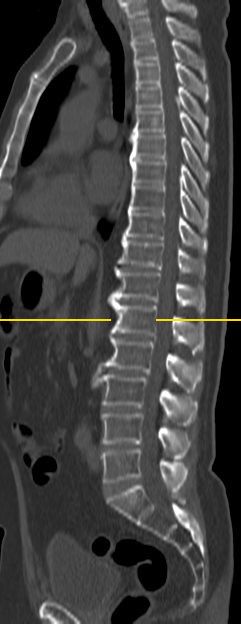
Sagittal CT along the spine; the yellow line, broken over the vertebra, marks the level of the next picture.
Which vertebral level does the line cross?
The line crosses the L1 vertebral body.
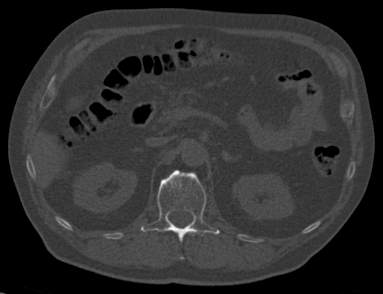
Transverse CT slice, bone window.
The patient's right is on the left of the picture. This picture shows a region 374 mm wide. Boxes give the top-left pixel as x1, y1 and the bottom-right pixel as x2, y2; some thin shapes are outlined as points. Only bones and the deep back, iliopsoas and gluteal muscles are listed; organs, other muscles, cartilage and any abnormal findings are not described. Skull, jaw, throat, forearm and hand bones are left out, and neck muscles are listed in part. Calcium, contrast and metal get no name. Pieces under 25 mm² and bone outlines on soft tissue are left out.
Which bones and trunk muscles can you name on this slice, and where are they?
| Structure | Location |
|---|---|
| L1 | x1=141 y1=170 x2=218 y2=241 |
| left rib 9 | x1=343 y1=112 x2=353 y2=119 |
| left rib 10 | x1=347 y1=160 x2=355 y2=178 |
| left rib 11 | x1=303 y1=221 x2=319 y2=232 |
| left rib 12 | x1=239 y1=234 x2=262 y2=241 |
| right rib 9 | x1=40 y1=86 x2=52 y2=107 |
| right rib 10 | x1=26 y1=154 x2=35 y2=176 |
| right rib 11 | x1=56 y1=216 x2=72 y2=229 |
| right rib 12 | x1=103 y1=233 x2=122 y2=238 |
| left paraspinal muscles | x1=186 y1=234 x2=269 y2=267 |
| right paraspinal muscles | x1=89 y1=234 x2=176 y2=264 |